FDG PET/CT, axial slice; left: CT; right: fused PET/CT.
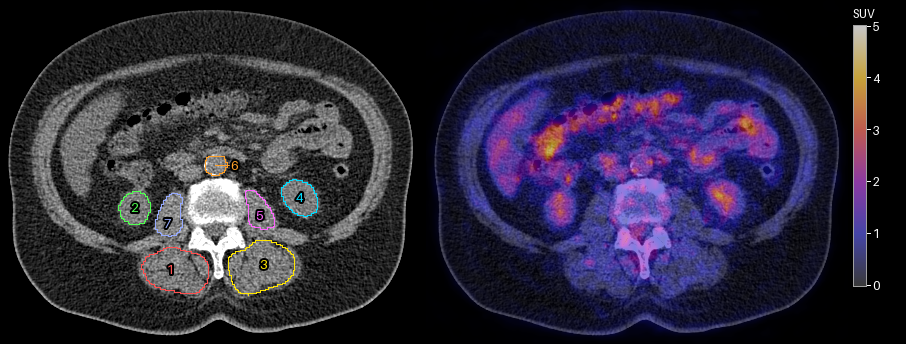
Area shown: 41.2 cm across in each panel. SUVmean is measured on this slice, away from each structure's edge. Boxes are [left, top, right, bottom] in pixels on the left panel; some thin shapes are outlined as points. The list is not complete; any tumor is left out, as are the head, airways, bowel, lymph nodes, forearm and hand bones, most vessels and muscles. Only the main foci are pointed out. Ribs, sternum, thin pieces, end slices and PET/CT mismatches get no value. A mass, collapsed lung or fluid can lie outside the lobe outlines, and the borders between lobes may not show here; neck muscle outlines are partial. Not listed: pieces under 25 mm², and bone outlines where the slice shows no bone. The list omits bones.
Abdominal level.
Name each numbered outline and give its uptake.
1: right paraspinal muscles, mean SUV 0.9
2: right kidney, mean SUV 2.2
3: left paraspinal muscles, mean SUV 0.8
4: left kidney, mean SUV 2.3
5: left psoas muscle, mean SUV 0.6
6: aorta, mean SUV 1.8
7: right psoas muscle, mean SUV 0.7
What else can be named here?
Liver: [60, 93, 122, 195]; mean SUV 1.6
Pancreas: [191, 139, 199, 149]
IVC: [178, 165, 200, 181]; mean SUV 1.7
There is increased uptake outside the named organs at [121, 143, 127, 154] (SUV up to 4.3 here).